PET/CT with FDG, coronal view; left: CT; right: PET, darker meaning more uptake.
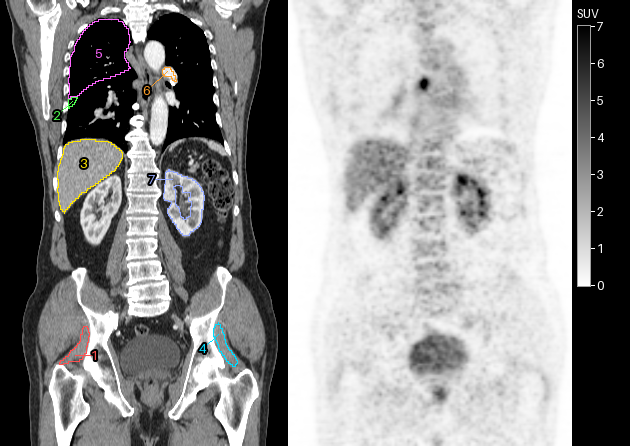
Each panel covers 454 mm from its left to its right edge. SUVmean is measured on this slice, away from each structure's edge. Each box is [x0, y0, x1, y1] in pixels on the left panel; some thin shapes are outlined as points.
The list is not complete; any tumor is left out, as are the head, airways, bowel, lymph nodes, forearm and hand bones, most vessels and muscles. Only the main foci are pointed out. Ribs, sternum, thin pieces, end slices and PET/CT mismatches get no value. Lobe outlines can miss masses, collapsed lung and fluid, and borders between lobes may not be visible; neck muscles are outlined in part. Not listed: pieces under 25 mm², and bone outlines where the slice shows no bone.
The plane lies in the back part of the trunk.
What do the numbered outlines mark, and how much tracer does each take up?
1: right gluteus minimus, SUVmean 1.0
2: right middle lobe
3: liver, SUVmean 3.0
4: left gluteus minimus, SUVmean 0.8
5: right upper lobe, SUVmean 0.7, well below the liver
6: pulmonary artery
7: left kidney, SUVmean 3.8, above the liver
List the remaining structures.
Urinary bladder: [121, 335, 178, 372]; peak SUV 5.2 in this picture
Right kidney: [80, 176, 121, 243]; SUVmean 3.4, similar to the liver
Left lower lobe: [162, 94, 222, 151]; SUVmean 0.7, well below the liver
Right lower lobe: [63, 69, 135, 151]; SUVmean 1.0, well below the liver
Left upper lobe: [147, 13, 214, 104]; SUVmean 0.6, well below the liver
Pancreas: [188, 165, 198, 173]
Spleen: outline 197,139 216,142 220,146 224,155 219,155 218,151 210,149 206,143 and [169, 141, 181, 151]
Aorta: [150, 81, 167, 145] and [143, 41, 164, 74]; SUVmean 2.0, below the liver
Portal and splenic vein: [188, 159, 193, 164]
Left gluteus medius: [222, 277, 262, 364]; SUVmean 0.6
Right gluteus medius: [40, 275, 79, 372]; SUVmean 0.7
Left psoas: [158, 214, 182, 280]; SUVmean 0.7
Left iliacus: [190, 285, 218, 314]; SUVmean 0.7
Right psoas: [109, 212, 125, 280]; SUVmean 0.7
Right iliopsoas: [84, 283, 108, 310]; SUVmean 0.7
Left ilium, acetabulum and ischium: outline 218,266 225,268 230,275 224,290 222,304 218,309 212,326 213,344 220,354 222,366 218,366 216,370 209,373 210,381 196,392 195,400 185,407 178,419 171,419 169,410 177,402 183,391 194,346 190,334 190,320 207,313 221,299 221,287 217,276; SUVmean 0.9
Right ilium, acetabulum and ischium: outline 77,268 86,268 86,273 83,275 84,289 82,297 84,301 94,311 99,313 107,311 108,313 112,329 106,339 106,346 112,358 120,393 132,409 131,415 124,417 114,404 107,402 104,398 103,388 84,366 91,328 88,317 78,301 77,285 72,276 73,270; SUVmean 0.9
Sacrum: [127, 300, 168, 316] and [110, 311, 117, 327]; SUVmean 1.6
Right clavicle: [77, 0, 88, 6]
Left femur: [203, 364, 257, 445]; SUVmean 0.6
Right femur: [49, 364, 88, 445]; SUVmean 0.6
Left humerus: [215, 0, 241, 10]; SUVmean 0.6
Right humerus: [27, 0, 56, 16]; SUVmean 0.5
Left scapula: [216, 6, 231, 18]; SUVmean 1.1
Right scapula: [39, 2, 61, 119] and [66, 0, 76, 8]; SUVmean 1.1
Vertebrae (parts of 14 levels): [123, 0, 147, 5] and [151, 0, 156, 1] and [124, 6, 148, 21] and [129, 22, 146, 36] and [132, 36, 143, 42] and [132, 105, 138, 110] and [130, 116, 142, 121] and [127, 122, 146, 136] and [126, 137, 154, 155] and [127, 154, 159, 171] and [127, 174, 159, 190] and [127, 193, 159, 213] and [127, 217, 157, 233] and [126, 238, 157, 258] and [127, 260, 162, 284] and [127, 281, 169, 299]; SUVmean 2.2
Right ribs: [101, 7, 117, 14] and [78, 24, 86, 33] and [68, 41, 73, 48] and [65, 52, 69, 61] and [64, 67, 67, 76] and [64, 84, 67, 95] and [63, 101, 67, 111] and [62, 122, 65, 134] and [57, 146, 61, 158] and [54, 178, 56, 190] and [55, 210, 59, 220]
Left ribs: [154, 4, 177, 10] and [190, 19, 201, 25] and [204, 30, 211, 38] and [209, 45, 214, 53] and [211, 60, 216, 68] and [212, 77, 217, 87] and [213, 94, 218, 106] and [216, 112, 220, 125] and [223, 141, 229, 155] and [233, 172, 236, 183] and [233, 204, 237, 215]
On PET there is increased uptake at [122, 337, 153, 364], [144, 364, 152, 368] and [149, 356, 156, 361], in or next to the urinary bladder (highest among them: peak SUV 5.2 in this picture). Increased uptake in or close to the left kidney lies at [168, 174, 179, 192], [172, 210, 184, 216] and [188, 187, 197, 207]; highest among them: peak above SUV 7, the top of the scale. On PET there is increased uptake at [88, 208, 92, 213], [93, 193, 100, 203] and [108, 182, 115, 194], in or next to the right kidney (highest among them: peak above SUV 7, the top of the scale).
A focus of increased uptake lies in the chest, near the midline, next to the right lower lobe, at [130, 77, 140, 91]; peak above SUV 7, the top of the scale.
There is also increased uptake at [148, 390, 154, 398] (peak SUV 4.9 in this picture), outside the named organs.